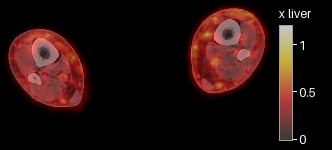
[18F]FDG PET/CT, axial slice; PET fused with CT.
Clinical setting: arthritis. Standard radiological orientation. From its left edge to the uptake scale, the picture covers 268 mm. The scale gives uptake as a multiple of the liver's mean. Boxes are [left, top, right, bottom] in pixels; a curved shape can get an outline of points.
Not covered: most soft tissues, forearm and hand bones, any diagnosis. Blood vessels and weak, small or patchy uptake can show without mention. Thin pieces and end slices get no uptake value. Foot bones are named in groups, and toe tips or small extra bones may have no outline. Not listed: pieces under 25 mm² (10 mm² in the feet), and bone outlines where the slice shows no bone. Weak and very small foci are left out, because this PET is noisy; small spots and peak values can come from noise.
Lower legs.
Structures:
Left fibula: [237, 48, 250, 59]
Right fibula: [27, 73, 40, 84]
Left tibia: [214, 19, 241, 45]; about 0.1 x liver
Right tibia: [32, 37, 58, 67]; about 0.1 x liver